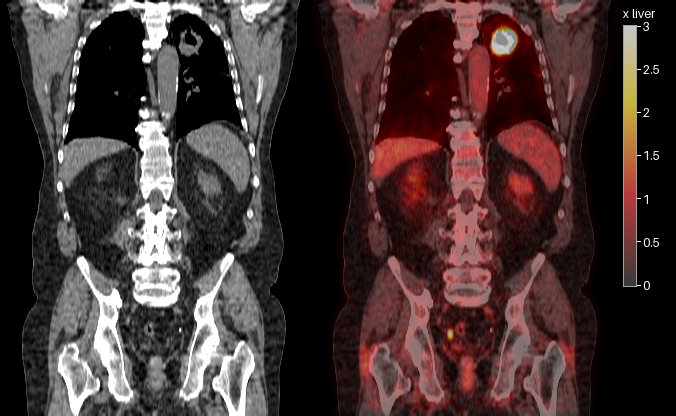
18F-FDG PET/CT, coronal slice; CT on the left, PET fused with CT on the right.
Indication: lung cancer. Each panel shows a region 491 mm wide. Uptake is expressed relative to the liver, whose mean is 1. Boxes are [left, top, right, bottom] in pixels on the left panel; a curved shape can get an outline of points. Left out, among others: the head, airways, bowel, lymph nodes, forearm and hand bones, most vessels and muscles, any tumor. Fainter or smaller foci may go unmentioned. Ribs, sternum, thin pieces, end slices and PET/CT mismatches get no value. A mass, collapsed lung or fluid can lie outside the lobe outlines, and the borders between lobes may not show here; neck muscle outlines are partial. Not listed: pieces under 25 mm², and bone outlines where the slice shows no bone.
The plane lies in the back part of the trunk.
Outlined structures:
- Left kidney: [198, 169, 220, 196]; mean uptake 1.0 times the liver's
- Liver: [62, 138, 126, 187]; here 1.1 times the whole liver's mean
- Left lower lobe: [177, 59, 242, 140]; mean uptake 0.3 times the liver's
- Right lower lobe: [64, 66, 146, 149]; mean uptake 0.4 times the liver's
- Left upper lobe: outline 188,13 190,16 196,16 201,22 205,22 209,30 213,31 216,37 219,38 226,59 228,74 219,74 218,71 210,71 209,68 196,68 193,65 193,63 197,62 197,56 201,56 204,50 207,49 210,37 210,34 202,27 200,21 191,21 190,24 185,24 181,28 177,47 181,53 181,58 178,55 177,47 170,40 171,22 177,19 178,16 187,16; mean uptake 0.5 times the liver's
- Right upper lobe: [78, 13, 143, 83]; mean uptake 0.3 times the liver's
- Spleen: [186, 125, 249, 193]; mean uptake 0.8 times the liver's
- Aorta: [158, 44, 179, 121]; mean uptake 0.8 times the liver's
- Right gluteus maximus: [55, 322, 58, 327]
- Left gluteus medius: [223, 263, 258, 340]; mean uptake 0.3 times the liver's
- Right gluteus medius: [56, 266, 86, 349]; mean uptake 0.4 times the liver's
- Left gluteus minimus: [213, 300, 231, 340]
- Right gluteus minimus: [78, 300, 98, 343]; mean uptake 0.5 times the liver's
- Left iliacus: [199, 272, 216, 293]
- Right iliacus: [93, 272, 110, 293]
- Left ilium, acetabulum and ischium: outline 227,253 231,253 233,259 211,303 211,315 218,335 218,343 211,350 209,362 203,369 202,384 197,396 183,399 180,396 180,388 184,384 188,371 191,347 196,334 197,322 194,315 196,303 200,297 205,297 206,294 209,294 219,281 221,263; mean uptake 0.4 times the liver's
- Right ilium, acetabulum and ischium: outline 78,256 83,256 88,266 88,274 91,281 94,282 95,287 101,294 110,297 114,291 116,303 115,334 121,350 126,384 132,391 132,396 129,397 128,402 125,402 124,399 116,399 109,390 108,369 103,365 99,350 95,346 95,335 100,318 100,303 92,288 89,287 81,269 78,268; mean uptake 0.5 times the liver's
- Sacrum: [134, 294, 176, 306] and [116, 294, 121, 306]
- Left femur: [213, 341, 253, 415] and [206, 344, 219, 359]; mean uptake 0.2 times the liver's
- Right femur: [59, 344, 99, 415]; mean uptake 0.2 times the liver's
- Left humerus: [241, 0, 271, 12]; mean uptake 0.2 times the liver's
- Right humerus: [38, 0, 67, 12]; mean uptake 0.2 times the liver's
- Left scapula: [241, 6, 256, 21] and [257, 75, 262, 99] and [225, 0, 229, 2]; mean uptake 0.2 times the liver's
- Right scapula: [53, 6, 67, 21] and [79, 0, 83, 2]
- Vertebrae (parts of 13 levels): [144, 3, 167, 18] and [147, 19, 165, 30] and [149, 31, 164, 46] and [152, 47, 157, 49] and [144, 122, 158, 127] and [139, 128, 165, 146] and [141, 144, 170, 162] and [140, 163, 173, 184] and [141, 185, 154, 196] and [158, 185, 171, 199] and [136, 203, 175, 237] and [128, 225, 180, 252] and [128, 244, 180, 262] and [133, 269, 179, 290]; mean uptake 0.7 times the liver's
- Right ribs: [112, 0, 140, 12] and [141, 16, 143, 21] and [90, 22, 99, 27] and [78, 38, 85, 46] and [74, 50, 79, 62] and [73, 66, 78, 77] and [70, 84, 74, 93] and [68, 103, 73, 112] and [63, 125, 67, 137] and [59, 150, 62, 162] and [57, 181, 61, 190] and [64, 213, 68, 218]
- Left ribs: [171, 3, 200, 15] and [210, 25, 220, 33] and [224, 41, 230, 49] and [228, 56, 233, 65] and [232, 72, 236, 77] and [234, 84, 239, 93] and [237, 100, 242, 108] and [242, 119, 247, 130] and [250, 144, 254, 155] and [254, 178, 258, 187] and [248, 210, 252, 215]
There is a focus of increased uptake in the left lung field, in or next to the left upper lobe (peak above 3 times the liver's mean, the top of the scale), at [180, 25, 206, 55].
Further areas of uptake in the abdomen or pelvis: [136, 332, 140, 337]; peak above 3 times the liver's mean, the top of the scale.